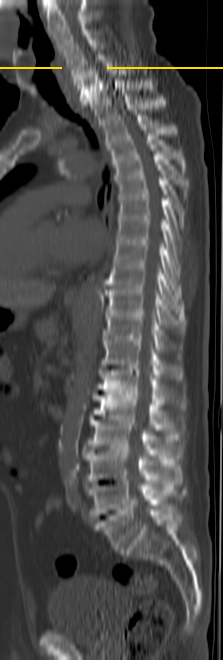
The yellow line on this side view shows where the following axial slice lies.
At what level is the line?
The line crosses the C5 vertebral body.
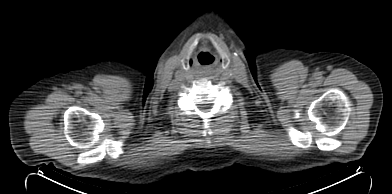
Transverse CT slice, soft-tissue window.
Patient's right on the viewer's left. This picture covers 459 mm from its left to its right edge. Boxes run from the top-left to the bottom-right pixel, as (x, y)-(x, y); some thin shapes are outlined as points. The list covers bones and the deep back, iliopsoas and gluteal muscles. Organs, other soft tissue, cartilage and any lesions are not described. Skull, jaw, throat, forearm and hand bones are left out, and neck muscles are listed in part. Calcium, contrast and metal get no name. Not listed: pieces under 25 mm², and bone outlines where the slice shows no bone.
Labeled structures:
- C5 vertebra: (178, 82)-(228, 107) and (195, 108)-(212, 118)
- Part of C6: (212, 94)-(230, 112) and (182, 102)-(195, 113) and (204, 119)-(208, 126)
- Left clavicle: (289, 128)-(311, 146)
- Right clavicle: (106, 139)-(121, 156)
- Left humerus: (309, 89)-(349, 136)
- Right humerus: (64, 106)-(103, 149)
- Left scapula: (310, 132)-(339, 150)
- Right scapula: (79, 138)-(106, 163)
- Left deep back muscles (part): (212, 116)-(232, 138)
- Right deep back muscles (part): (180, 121)-(197, 138)